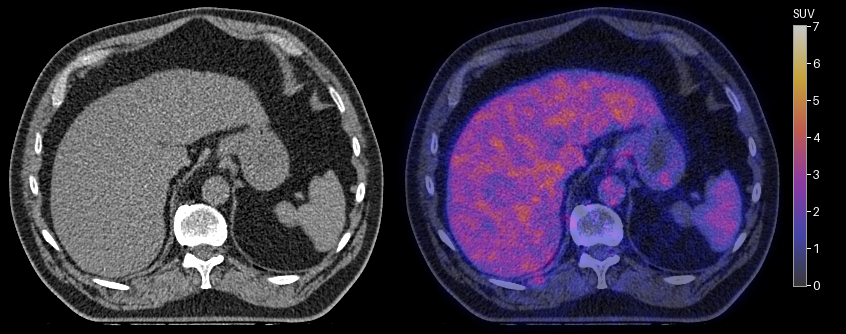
PET/CT with FDG, transverse slice; CT on the left, PET fused with CT on the right.
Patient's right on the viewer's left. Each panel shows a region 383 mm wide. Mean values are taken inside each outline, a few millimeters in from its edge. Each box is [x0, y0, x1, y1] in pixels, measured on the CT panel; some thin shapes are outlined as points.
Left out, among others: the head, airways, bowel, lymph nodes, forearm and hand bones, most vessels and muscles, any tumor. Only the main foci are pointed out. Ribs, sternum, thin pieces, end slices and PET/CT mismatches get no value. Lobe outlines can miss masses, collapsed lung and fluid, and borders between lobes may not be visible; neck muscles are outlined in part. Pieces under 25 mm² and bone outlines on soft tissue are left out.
Abdomen.
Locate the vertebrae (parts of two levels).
At [186, 205, 203, 210] and outline 216,212 225,221 226,237 223,242 220,245 206,242 185,244 184,240 206,237 216,231 219,224 and [182, 252, 192, 267] and outline 219,255 220,262 213,265 208,272 209,287 201,287 201,272 195,267 186,267 186,261 192,258 208,261.
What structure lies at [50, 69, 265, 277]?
Liver, SUVmean 2.8.
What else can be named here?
Left ribs: [330, 88, 343, 110] and [353, 137, 358, 154] and [356, 183, 363, 200] and [338, 234, 349, 250] and [270, 275, 298, 284]
Right deep back muscles: [138, 269, 198, 302]; SUVmean 0.8
Left deep back muscles: [212, 266, 275, 301]; SUVmean 0.7
Inferior vena cava: [162, 160, 183, 179]
Aorta: [201, 175, 229, 204]; SUVmean 2.2
Right ribs: [35, 134, 41, 151] and [30, 175, 37, 191] and [42, 229, 57, 248] and [93, 278, 128, 288]
Stomach: [218, 117, 289, 190]; SUVmean 1.4
Spleen: [275, 172, 345, 251]; SUVmean 2.1